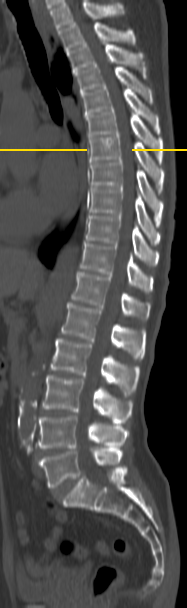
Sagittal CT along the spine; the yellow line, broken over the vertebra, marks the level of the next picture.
The slice is at T7.
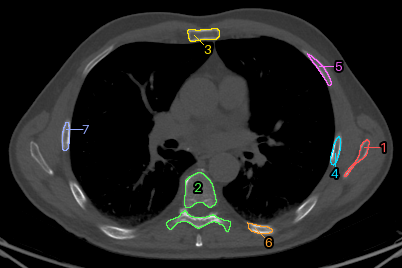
CT, axial slice, bone window.
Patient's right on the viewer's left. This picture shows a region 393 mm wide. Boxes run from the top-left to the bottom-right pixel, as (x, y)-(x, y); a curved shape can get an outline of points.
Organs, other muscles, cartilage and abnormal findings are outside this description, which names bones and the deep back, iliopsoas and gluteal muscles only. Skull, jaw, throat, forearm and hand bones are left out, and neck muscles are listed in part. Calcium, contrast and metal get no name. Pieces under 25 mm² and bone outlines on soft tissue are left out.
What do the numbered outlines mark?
1: left scapula
2: T7 vertebra
3: sternum
4: left 5th rib
5: left 4th rib
6: left 7th rib
7: right 5th rib
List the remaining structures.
Part of T6: (196, 235)-(201, 246)
Left 6th rib: (293, 197)-(316, 222)
Right 4th rib: (83, 48)-(111, 76)
Right 6th rib: (70, 183)-(85, 208)
Right 7th rib: (101, 226)-(136, 238)
Right scapula: (30, 142)-(52, 174)
Left deep back muscles: (203, 226)-(242, 245)
Right deep back muscles: (155, 225)-(193, 245)